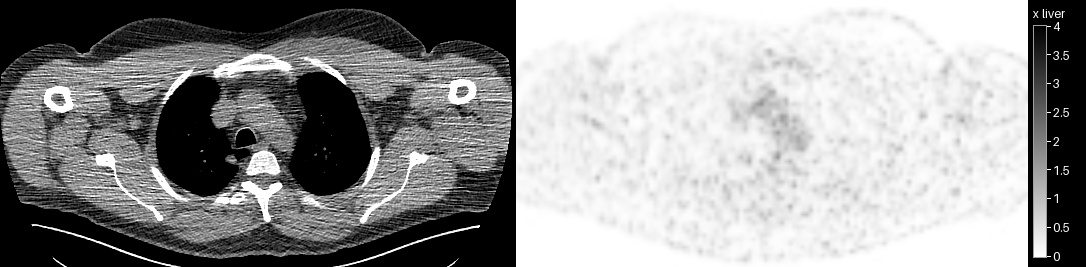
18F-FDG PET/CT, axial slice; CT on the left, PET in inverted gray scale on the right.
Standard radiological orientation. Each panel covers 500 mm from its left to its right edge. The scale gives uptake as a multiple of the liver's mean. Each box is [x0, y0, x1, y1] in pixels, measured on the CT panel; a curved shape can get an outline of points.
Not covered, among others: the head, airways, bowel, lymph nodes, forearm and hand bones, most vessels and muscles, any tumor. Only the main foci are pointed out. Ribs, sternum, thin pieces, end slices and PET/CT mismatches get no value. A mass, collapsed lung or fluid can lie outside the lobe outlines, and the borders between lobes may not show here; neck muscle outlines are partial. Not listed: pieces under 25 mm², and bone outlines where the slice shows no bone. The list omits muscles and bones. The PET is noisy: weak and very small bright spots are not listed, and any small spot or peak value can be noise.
Thoracic level.
On this slice:
Left lower lobe: [299, 180, 332, 193]
Left upper lobe: [290, 74, 367, 191]; mean uptake 0.2 times the liver's
Right upper lobe: [158, 80, 235, 194]; mean uptake 0.2 times the liver's
Aorta: [242, 99, 291, 145]; mean uptake 0.9 times the liver's